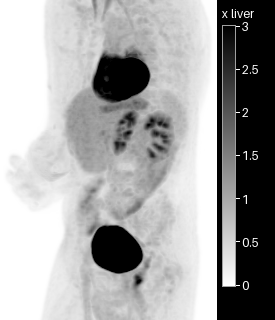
FDG PET of the trunk, maximum intensity projection, seen from 60° left of the front (left anterior oblique), shoulders to thighs, in inverted gray scale.
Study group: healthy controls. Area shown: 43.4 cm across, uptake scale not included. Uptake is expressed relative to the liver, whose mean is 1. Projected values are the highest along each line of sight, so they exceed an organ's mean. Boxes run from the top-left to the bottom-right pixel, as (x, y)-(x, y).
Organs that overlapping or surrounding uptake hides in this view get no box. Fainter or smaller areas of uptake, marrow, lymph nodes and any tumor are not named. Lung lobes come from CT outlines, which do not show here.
Heart, (89, 48)-(150, 103), peak above the display maximum of 3 x liver. Liver (63, 83)-(138, 178): around 1.1 on the scale as projected. Spleen, (146, 88)-(186, 142), around 0.8 on the scale as projected. Left kidney (139, 109)-(176, 168): peak above the display maximum of 3 x liver. The right kidney is at (110, 106)-(142, 158), up to 2.9 x liver. The bladder is at (90, 235)-(144, 274), peak above the display maximum of 3 x liver.
Further increased uptake at (134, 274)-(142, 286) (peak above the display maximum of 3 x liver) lies outside the named organs, though on this projection it may overlap them. There is also increased uptake at (92, 224)-(138, 243) on this projection (peak above the display maximum of 3 x liver).